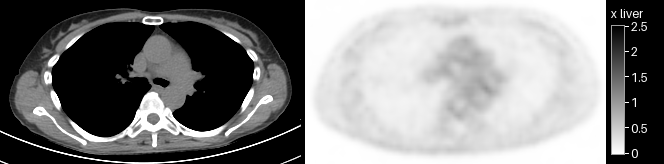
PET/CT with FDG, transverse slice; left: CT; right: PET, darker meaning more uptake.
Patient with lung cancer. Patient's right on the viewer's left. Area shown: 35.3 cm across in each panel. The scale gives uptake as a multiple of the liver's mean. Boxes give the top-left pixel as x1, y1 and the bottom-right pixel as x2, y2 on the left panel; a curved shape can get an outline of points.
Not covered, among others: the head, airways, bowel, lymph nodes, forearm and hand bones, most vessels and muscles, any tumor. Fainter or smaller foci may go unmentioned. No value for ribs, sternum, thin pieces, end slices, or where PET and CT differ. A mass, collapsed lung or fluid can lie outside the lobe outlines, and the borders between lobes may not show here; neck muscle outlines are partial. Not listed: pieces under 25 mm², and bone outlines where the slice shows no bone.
The slice passes through the chest.
[{"structure": "left lower lobe", "location": "x1=173 y1=98 x2=239 y2=130", "uptake": "mean uptake 0.2 times the liver's"}, {"structure": "right lower lobe", "location": "x1=62 y1=85 x2=149 y2=136", "uptake": "mean uptake 0.2 times the liver's"}, {"structure": "left upper lobe", "location": "x1=161 y1=22 x2=253 y2=104", "uptake": "mean uptake 0.2 times the liver's"}, {"structure": "right upper lobe", "location": "x1=52 y1=23 x2=153 y2=104", "uptake": "mean uptake 0.2 times the liver's"}, {"structure": "aorta", "location": "x1=144 y1=36 x2=170 y2=61 and x1=162 y1=86 x2=185 y2=108", "uptake": "mean uptake 0.7 times the liver's"}, {"structure": "pulmonary artery", "location": "x1=155 y1=53 x2=190 y2=90", "uptake": "mean uptake 0.7 times the liver's"}, {"structure": "left deep back muscles", "location": "x1=158 y1=131 x2=181 y2=144"}, {"structure": "right deep back muscles", "location": "x1=127 y1=132 x2=150 y2=145"}, {"structure": "left scapula", "location": "x1=226 y1=95 x2=271 y2=135"}, {"structure": "right scapula", "location": "outline 39,106 42,107 63,130 85,140 86,143 83,144 62,131 49,116 45,114 36,114 34,109"}, {"structure": "sternum", "location": "x1=143 y1=17 x2=162 y2=24"}, {"structure": "vertebrae (parts of two levels)", "location": "x1=149 y1=93 x2=160 y2=102 and outline 147,95 154,97 162,105 164,117 176,128 177,134 160,127 155,130 145,128 134,136 129,136 141,119 140,105 and x1=150 y1=130 x2=156 y2=145"}, {"structure": "right ribs", "location": "x1=66 y1=37 x2=78 y2=48 and x1=48 y1=56 x2=57 y2=67 and x1=45 y1=73 x2=51 y2=84 and x1=51 y1=92 x2=60 y2=110 and outline 137,111 139,118 136,123 125,135 113,140 90,140 72,125 74,123 93,136 113,137 131,124"}, {"structure": "left ribs", "location": "x1=226 y1=34 x2=239 y2=42 and x1=248 y1=50 x2=257 y2=61 and x1=253 y1=68 x2=259 y2=80 and x1=241 y1=90 x2=252 y2=111 and outline 167,110 180,124 190,130 206,132 220,127 221,129 213,135 195,136 185,134 167,117"}]